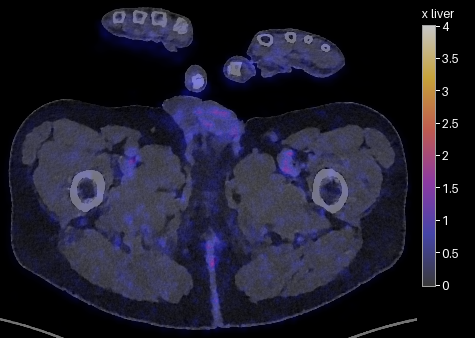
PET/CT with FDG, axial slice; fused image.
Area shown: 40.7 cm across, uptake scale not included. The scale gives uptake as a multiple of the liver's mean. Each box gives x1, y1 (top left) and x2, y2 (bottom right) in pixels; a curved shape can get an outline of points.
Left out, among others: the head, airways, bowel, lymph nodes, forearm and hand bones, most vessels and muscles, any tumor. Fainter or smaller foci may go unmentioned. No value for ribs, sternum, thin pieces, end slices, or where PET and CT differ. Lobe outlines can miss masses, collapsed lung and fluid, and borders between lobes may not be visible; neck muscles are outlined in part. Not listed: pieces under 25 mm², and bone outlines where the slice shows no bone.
Level of the upper thighs, below the pelvic bones.
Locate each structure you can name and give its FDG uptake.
| Structure | Location | Uptake |
|---|---|---|
| left gluteus maximus | x1=239 y1=230 x2=357 y2=298 | about 0.2 x liver |
| right gluteus maximus | x1=64 y1=232 x2=189 y2=298 | about 0.2 x liver |
| left femur | x1=312 y1=167 x2=348 y2=213 | about 0.3 x liver |
| right femur | x1=70 y1=169 x2=105 y2=211 | about 0.3 x liver |